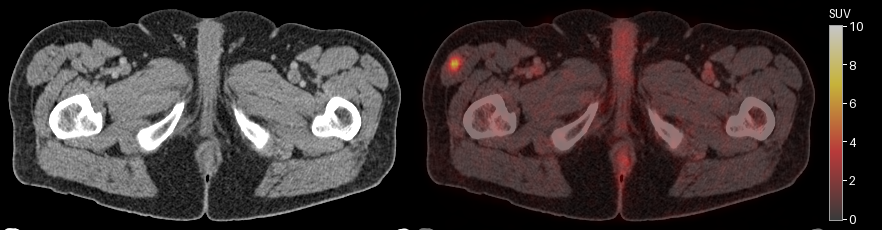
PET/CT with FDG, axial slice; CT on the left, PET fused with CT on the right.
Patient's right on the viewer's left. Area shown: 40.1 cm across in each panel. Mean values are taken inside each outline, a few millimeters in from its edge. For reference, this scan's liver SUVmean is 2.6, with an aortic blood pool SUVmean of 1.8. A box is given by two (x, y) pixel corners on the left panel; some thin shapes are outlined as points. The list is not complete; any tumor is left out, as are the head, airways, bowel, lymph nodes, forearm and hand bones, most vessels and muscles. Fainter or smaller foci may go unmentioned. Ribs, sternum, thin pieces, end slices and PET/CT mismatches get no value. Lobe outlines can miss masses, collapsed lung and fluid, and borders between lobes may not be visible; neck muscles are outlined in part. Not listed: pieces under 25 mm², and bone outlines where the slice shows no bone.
Pelvic level.
Left gluteus maximus (262, 150)-(358, 194): SUVmean about 0.6. The right gluteus maximus is at (39, 144)-(152, 194), SUVmean about 0.6. The right iliopsoas is at (90, 86)-(101, 99). Left inferior pubic (ischiopubic) ramus and ischium outline (233, 106) (248, 121) (266, 132) (267, 140) (261, 148) (257, 148) (245, 136) (237, 123): SUVmean about 0.9. Right inferior pubic (ischiopubic) ramus and ischium, outline (182, 101) (183, 109) (172, 131) (155, 148) (141, 146) (137, 134) (164, 120), SUVmean about 0.9. Left femur (312, 97)-(360, 140): SUVmean about 1.0. Right femur, (49, 94)-(101, 138), SUVmean about 1.1.
There is also increased uptake at (36, 59)-(45, 68) (peak SUV 6.6 in this picture), outside the named organs.